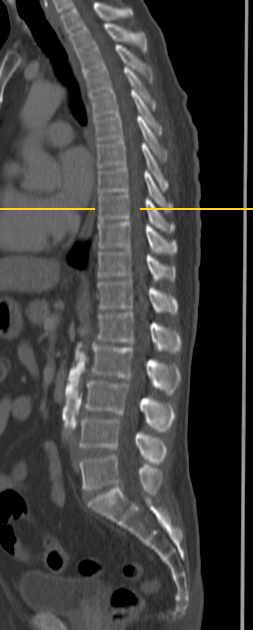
Sagittal CT along the spine; the yellow line, broken over the vertebra, marks the level of the next picture.
The slice is at T9.
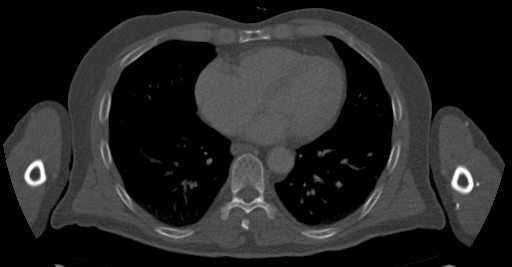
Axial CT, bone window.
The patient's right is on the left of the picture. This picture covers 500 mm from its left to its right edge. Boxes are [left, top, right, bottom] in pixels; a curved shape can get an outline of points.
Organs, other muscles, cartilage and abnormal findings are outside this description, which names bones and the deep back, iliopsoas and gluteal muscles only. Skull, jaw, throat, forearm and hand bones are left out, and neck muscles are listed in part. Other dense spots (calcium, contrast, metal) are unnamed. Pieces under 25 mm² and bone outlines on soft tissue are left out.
| Structure | Location |
|---|---|
| part of T8 | [241, 220, 248, 229] |
| T9 vertebra | [221, 153, 276, 219] |
| left 5th rib | [349, 44, 380, 68] |
| left 6th rib | [392, 96, 400, 123] |
| left 7th rib | [388, 144, 399, 172] |
| left 8th rib | [358, 187, 380, 219] |
| left 9th rib | [301, 229, 334, 237] |
| right 5th rib | [120, 46, 148, 66] |
| right 6th rib | [100, 93, 110, 122] |
| right 7th rib | [101, 141, 111, 169] |
| right 8th rib | [117, 186, 136, 212] |
| right 9th rib | [157, 227, 193, 237] |
| sternum | [239, 30, 269, 41] |
| left humerus | [451, 164, 474, 195] |
| right humerus | [24, 159, 46, 187] |
| left deep back muscles | [252, 212, 291, 240] |
| right deep back muscles | [204, 210, 240, 242] |